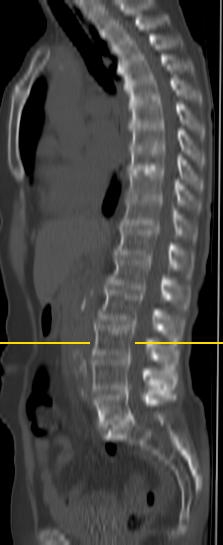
The yellow line on this side view shows where the following axial slice lies.
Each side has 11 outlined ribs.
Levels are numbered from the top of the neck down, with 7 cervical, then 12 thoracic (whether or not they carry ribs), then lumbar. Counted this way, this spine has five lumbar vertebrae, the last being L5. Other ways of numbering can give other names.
Level: L3.
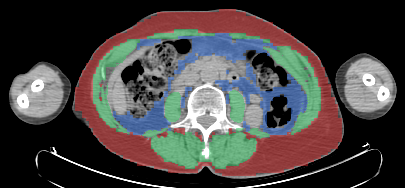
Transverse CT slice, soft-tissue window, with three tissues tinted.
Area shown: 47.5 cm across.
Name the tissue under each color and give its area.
Red: subcutaneous fat, 154 cm²
Blue: visceral fat, 67 cm²
Green: skeletal muscle, 102 cm²